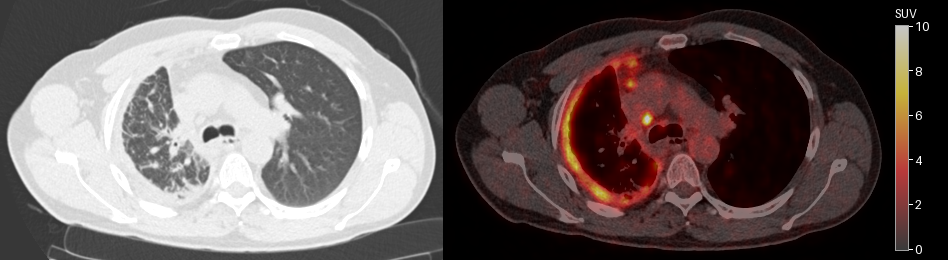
PET/CT with FDG, transverse slice (lung window); left: CT; right: fused PET/CT.
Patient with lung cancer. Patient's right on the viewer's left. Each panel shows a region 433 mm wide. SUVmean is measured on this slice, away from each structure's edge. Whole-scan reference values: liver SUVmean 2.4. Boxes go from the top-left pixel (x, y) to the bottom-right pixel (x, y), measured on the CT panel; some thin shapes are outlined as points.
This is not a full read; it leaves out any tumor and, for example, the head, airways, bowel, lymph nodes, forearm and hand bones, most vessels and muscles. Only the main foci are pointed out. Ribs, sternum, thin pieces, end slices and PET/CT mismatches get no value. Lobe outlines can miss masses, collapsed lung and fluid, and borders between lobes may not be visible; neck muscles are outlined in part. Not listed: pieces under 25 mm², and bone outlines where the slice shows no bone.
The slice passes through the chest.
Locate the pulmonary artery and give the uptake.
At (226, 86) to (281, 134); SUVmean 1.5, below the liver.
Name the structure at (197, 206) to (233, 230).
Right deep back muscles, SUVmean 0.7.
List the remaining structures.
Left upper lobe: (223, 41) to (361, 146); SUVmean 0.5, well below the liver
Left deep back muscles: (243, 206) to (274, 230); SUVmean 0.7
Left ribs: (281, 32) to (311, 46) and (347, 69) to (364, 99) and (358, 128) to (371, 160) and outline (255, 184) (268, 199) (292, 209) (316, 206) (343, 190) (344, 193) (322, 213) (277, 216) (259, 198)
Sternum: (211, 34) to (240, 49)
Left scapula: outline (389, 159) (399, 161) (397, 168) (384, 176) (379, 189) (363, 208) (352, 215) (342, 228) (336, 228) (348, 215) (357, 211) (369, 199) (379, 185) (384, 165)
Right ribs: outline (124, 84) (124, 89) (119, 95) (114, 112) (109, 147) (105, 138) (108, 109) and (112, 166) to (131, 192) and (140, 201) to (174, 216)
Left lower lobe: (262, 140) to (359, 206); SUVmean 0.5, well below the liver
Right upper lobe: (121, 67) to (208, 200); SUVmean 1.0 away from the focus, below the liver
Right scapula: outline (57, 151) (73, 154) (82, 180) (105, 202) (135, 220) (124, 222) (114, 219) (109, 208) (84, 186) (74, 167) (57, 160); SUVmean 0.6
Aorta: (242, 132) to (271, 163) and (197, 78) to (222, 109); SUVmean 1.8, below the liver
Vertebra: (220, 154) to (253, 188) and outline (220, 194) (227, 194) (235, 200) (249, 194) (253, 194) (254, 197) (242, 207) (239, 214) (222, 200) (206, 206) (209, 200) (216, 201); SUVmean 1.4
A focus of increased uptake lies in the chest, right of the midline, next to the aorta, at (193, 111) to (207, 127); peak above SUV 10, the top of the scale. Increased uptake in the chest, right of the midline, next to the right upper lobe and a right rib covers (114, 85) to (207, 206) (peak SUV 8.1 in this picture). A focus of increased uptake lies in the chest, right of the midline, next to the right upper lobe, at (163, 55) to (191, 90); peak SUV 6.7 in this picture. Focal uptake at the edge of the right upper lobe, at (204, 159) to (214, 175): peak SUV 5.0 in this picture. A focus of increased uptake lies in the chest, right of the midline, next to the right upper lobe, at (182, 129) to (189, 137); peak SUV 3.9 in this picture.